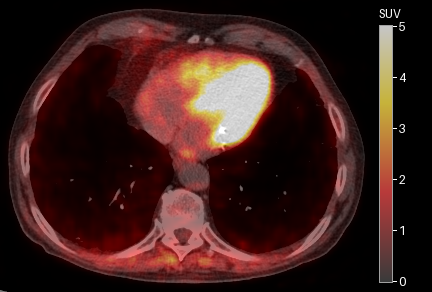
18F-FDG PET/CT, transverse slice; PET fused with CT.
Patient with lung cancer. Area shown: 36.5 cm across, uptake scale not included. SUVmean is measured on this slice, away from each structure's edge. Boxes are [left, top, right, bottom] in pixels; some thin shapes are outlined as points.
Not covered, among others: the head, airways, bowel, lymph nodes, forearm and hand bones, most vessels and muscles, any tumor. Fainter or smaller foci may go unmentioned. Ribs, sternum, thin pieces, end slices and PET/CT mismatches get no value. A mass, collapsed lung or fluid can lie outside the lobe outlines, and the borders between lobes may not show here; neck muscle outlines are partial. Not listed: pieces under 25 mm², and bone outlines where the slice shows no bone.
Thoracic level.
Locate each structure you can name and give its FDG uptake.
Left lower lobe, [209, 107, 335, 253], SUVmean 0.3. The right lower lobe is at [30, 103, 172, 249], SUVmean 0.4. Right middle lobe [35, 47, 118, 136]: SUVmean 0.4. Left upper lobe outline 298,70 305,73 317,90 321,106 309,106 274,128 255,134 276,98 289,84 298,80: SUVmean 0.3. Myocardium, outline 252,60 268,64 274,72 277,80 274,102 248,139 234,146 219,146 219,140 237,132 253,116 269,88 269,75 261,68 247,69 192,120 189,119 190,106 225,73, above SUV 5, the top of the scale. Left atrium, [175, 123, 215, 154], SUVmean 1.4. The right atrium is at [133, 78, 186, 142], SUVmean 1.3. Left ventricle, [192, 69, 268, 140], above SUV 5, the top of the scale. The right ventricle is at [156, 50, 254, 111], SUVmean 2.6. Aorta, [179, 163, 209, 189], SUVmean 0.5. Left deep back muscles [185, 252, 235, 271]: SUVmean 1.7. Right deep back muscles, [132, 250, 175, 270], SUVmean 1.7 away from the focus. Vertebrae (parts of two levels) at [161, 190, 203, 243] and [165, 243, 198, 259]. The right ribs are at [33, 80, 55, 111] and [21, 144, 29, 174] and outline 32,207 37,209 38,213 49,224 57,239 74,253 58,245 45,233 36,220 and outline 157,221 161,226 162,234 150,248 129,256 119,256 125,250 143,241 153,231. Left ribs: [329, 104, 343, 140] and [336, 166, 345, 196] and outline 329,217 325,229 311,245 287,257 306,242 324,218 and outline 206,223 223,243 251,259 237,258 213,249 202,235.
There is a focus of increased uptake in the right deep back muscles (peak SUV 3.0 in this picture), at [167, 257, 175, 262].